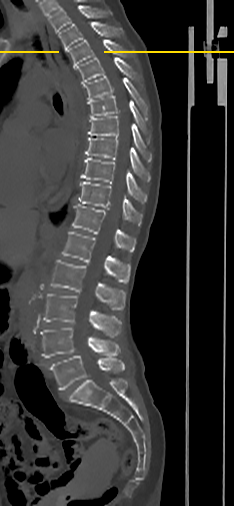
The yellow line on this side view shows where the following axial slice lies.
The line runs through the body of T4.
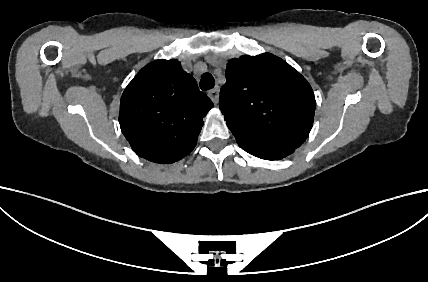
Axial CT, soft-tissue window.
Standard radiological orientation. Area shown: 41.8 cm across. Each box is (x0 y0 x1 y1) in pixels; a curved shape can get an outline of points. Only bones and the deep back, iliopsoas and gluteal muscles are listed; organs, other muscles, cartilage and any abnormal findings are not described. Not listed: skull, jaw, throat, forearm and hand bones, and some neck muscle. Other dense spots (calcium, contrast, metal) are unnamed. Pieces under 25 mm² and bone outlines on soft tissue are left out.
Anatomy:
T4: (200 112 229 141) and (200 152 229 180)
Part of T5: (222 146 245 167) and (200 148 210 153)
Left rib 1: (235 34 264 56)
Left rib 2: (287 58 301 71)
Left rib 3: (315 92 320 105)
Left rib 4: (309 123 317 142)
Left rib 5: outline 231,142 247,154 261,160 289,163 278,169 250,165 235,150
Right rib 1: (153 41 178 59)
Right rib 2: (121 72 134 88)
Right rib 3: (115 121 120 136)
Right rib 4: (125 147 143 165)
Right rib 5: (176 139 201 167)
Sternum: (182 33 234 53)
Left humerus: (363 33 385 56)
Right humerus: (41 40 61 64)
Left scapula: outline 355,94 359,94 359,101 345,112 339,133 308,161 306,157 309,152 315,151 339,130 346,99 348,95
Right scapula: outline 77,105 83,109 93,136 111,151 124,155 126,162 120,161 118,157 102,147 91,136 84,120 80,116 70,113 68,108
Left paraspinal muscles: (224 158 246 177)
Right paraspinal muscles: (187 158 215 177)